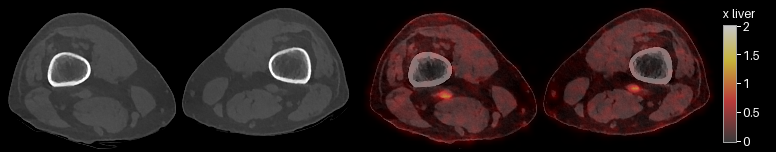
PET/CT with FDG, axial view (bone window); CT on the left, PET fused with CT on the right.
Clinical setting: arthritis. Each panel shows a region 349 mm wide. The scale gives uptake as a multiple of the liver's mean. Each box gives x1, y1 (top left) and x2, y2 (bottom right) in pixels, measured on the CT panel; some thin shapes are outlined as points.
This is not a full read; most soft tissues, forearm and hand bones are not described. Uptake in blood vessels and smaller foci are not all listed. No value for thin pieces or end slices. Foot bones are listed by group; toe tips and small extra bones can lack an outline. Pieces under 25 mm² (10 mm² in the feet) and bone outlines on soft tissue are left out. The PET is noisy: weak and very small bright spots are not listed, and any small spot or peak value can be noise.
The slice passes through the thighs.
The left femur is at x1=268 y1=46 x2=311 y2=83, mean uptake 0.1 times the liver's. Right femur, x1=47 y1=51 x2=90 y2=87, mean uptake 0.1 times the liver's.